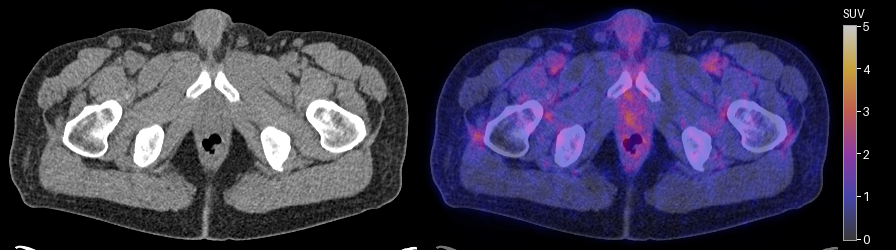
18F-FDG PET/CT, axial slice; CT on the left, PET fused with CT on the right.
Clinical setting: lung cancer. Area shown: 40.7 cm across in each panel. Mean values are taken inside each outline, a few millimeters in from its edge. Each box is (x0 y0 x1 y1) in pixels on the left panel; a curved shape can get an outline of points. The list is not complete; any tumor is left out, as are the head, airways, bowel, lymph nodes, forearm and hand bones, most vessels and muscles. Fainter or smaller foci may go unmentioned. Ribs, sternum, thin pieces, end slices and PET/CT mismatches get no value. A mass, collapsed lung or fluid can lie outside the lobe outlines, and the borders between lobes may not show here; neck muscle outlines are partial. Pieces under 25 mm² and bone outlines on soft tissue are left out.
Pelvis.
Left gluteus maximus (228 153 369 210): SUVmean 0.6. The right gluteus maximus is at (45 153 189 209), SUVmean 0.6. The left iliopsoas is at (301 68 331 96), SUVmean 1.0. Right iliopsoas (91 63 126 95): SUVmean 1.2. Left ischium, (261 127 289 170), SUVmean 1.3. Left pubic bone, (215 70 238 102), SUVmean 1.6. Right ischium (133 125 163 166): SUVmean 1.3. The right pubic bone is at (187 70 209 98), SUVmean 1.4. Left femur, (306 100 365 152), SUVmean 1.0. Right femur, (63 100 122 156), SUVmean 0.9.